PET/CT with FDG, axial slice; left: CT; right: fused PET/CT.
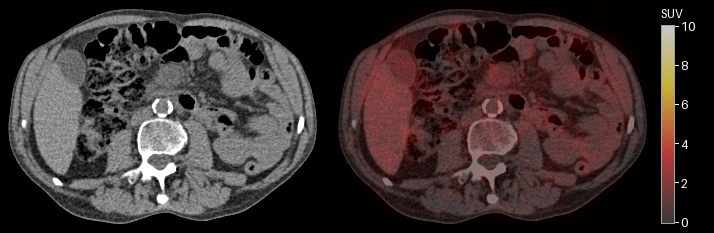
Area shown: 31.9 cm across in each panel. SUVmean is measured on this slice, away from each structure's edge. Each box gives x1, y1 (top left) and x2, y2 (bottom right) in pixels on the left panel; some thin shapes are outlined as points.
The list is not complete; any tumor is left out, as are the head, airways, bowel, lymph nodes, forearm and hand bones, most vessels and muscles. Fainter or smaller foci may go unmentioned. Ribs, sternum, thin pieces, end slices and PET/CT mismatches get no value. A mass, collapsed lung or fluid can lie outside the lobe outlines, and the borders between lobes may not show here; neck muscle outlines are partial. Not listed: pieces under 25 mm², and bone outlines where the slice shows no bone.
The slice passes through the abdomen.
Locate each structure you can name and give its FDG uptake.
Gallbladder, x1=56 y1=51 x2=84 y2=85, mean SUV 1.7. Liver, x1=33 y1=62 x2=81 y2=173, mean SUV 1.7. The aorta is at x1=153 y1=98 x2=172 y2=114, mean SUV 1.2. IVC: x1=133 y1=108 x2=150 y2=122. Left paraspinal muscles, x1=170 y1=174 x2=226 y2=213, mean SUV 0.6. The right paraspinal muscles are at x1=94 y1=183 x2=157 y2=214, mean SUV 0.5. Left psoas muscle, x1=187 y1=122 x2=212 y2=167, mean SUV 0.7. Right psoas muscle, x1=107 y1=131 x2=130 y2=170, mean SUV 0.8. The vertebrae (parts of two levels) are at x1=124 y1=118 x2=186 y2=188 and x1=158 y1=197 x2=164 y2=202, mean SUV 1.1. The right rib is at x1=53 y1=179 x2=61 y2=184. The left rib is at x1=298 y1=118 x2=303 y2=131.